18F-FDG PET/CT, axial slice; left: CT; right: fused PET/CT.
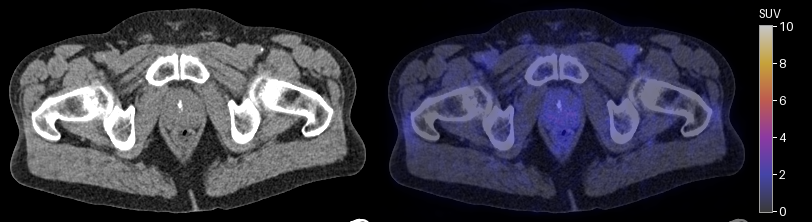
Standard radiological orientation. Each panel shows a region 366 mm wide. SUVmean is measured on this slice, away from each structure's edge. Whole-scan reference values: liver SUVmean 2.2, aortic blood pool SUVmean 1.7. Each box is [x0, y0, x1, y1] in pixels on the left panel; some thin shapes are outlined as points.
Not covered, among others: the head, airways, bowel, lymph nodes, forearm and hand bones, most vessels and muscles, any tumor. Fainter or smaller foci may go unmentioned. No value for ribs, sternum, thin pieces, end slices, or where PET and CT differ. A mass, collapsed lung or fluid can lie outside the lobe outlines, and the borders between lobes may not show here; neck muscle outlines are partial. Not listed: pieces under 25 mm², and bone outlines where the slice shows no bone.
The slice passes through the pelvis.
Left femoral artery at [254, 46, 262, 53]. Right femoral artery at [95, 53, 104, 61]. Right femoral vein: [108, 53, 113, 59]. Left gluteus maximus, [206, 131, 342, 195], mean SUV 0.6. The right gluteus maximus is at [29, 140, 171, 196], mean SUV 0.6. Left iliopsoas muscle, [268, 49, 301, 81], mean SUV 0.6. The right iliopsoas muscle is at [66, 57, 94, 82], mean SUV 0.8. The left ischium is at [228, 100, 259, 144], mean SUV 1.0. Left pubis, [180, 53, 208, 82], mean SUV 1.3. Right ischium, [103, 105, 134, 150], mean SUV 1.0. The right pubis is at [146, 54, 178, 85], mean SUV 1.2. Left femur, [248, 75, 332, 135], mean SUV 0.6. The right femur is at [32, 84, 113, 139], mean SUV 0.6.